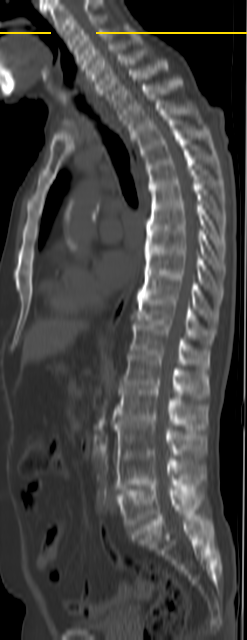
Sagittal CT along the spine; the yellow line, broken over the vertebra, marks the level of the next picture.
The slice is at C3.
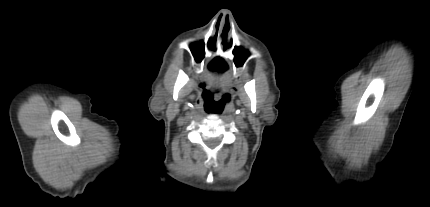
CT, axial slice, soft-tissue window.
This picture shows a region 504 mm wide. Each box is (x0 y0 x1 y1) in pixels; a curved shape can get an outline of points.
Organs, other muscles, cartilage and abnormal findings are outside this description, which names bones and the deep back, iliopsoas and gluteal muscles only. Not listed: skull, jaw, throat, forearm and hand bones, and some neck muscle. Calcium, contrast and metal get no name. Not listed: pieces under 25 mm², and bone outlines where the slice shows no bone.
C3 at (187 120 237 144) and (188 132 198 142). Part of C4 at outline 195,133 209,149 213,150 219,146 215,154 216,165 213,163 206,163 208,158 207,153 198,139 194,136. The left humerus is at (355 77 384 122). Right humerus at (51 110 78 144).